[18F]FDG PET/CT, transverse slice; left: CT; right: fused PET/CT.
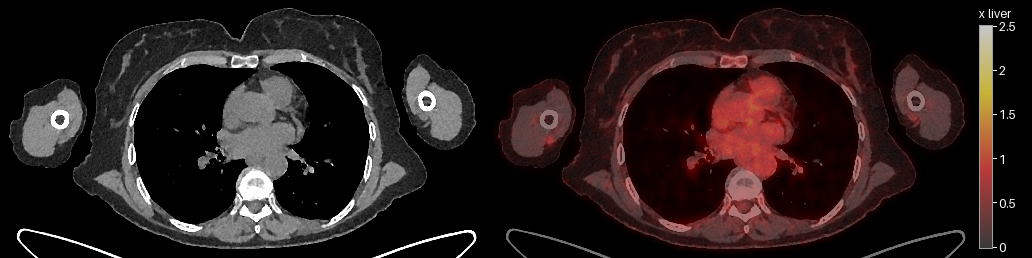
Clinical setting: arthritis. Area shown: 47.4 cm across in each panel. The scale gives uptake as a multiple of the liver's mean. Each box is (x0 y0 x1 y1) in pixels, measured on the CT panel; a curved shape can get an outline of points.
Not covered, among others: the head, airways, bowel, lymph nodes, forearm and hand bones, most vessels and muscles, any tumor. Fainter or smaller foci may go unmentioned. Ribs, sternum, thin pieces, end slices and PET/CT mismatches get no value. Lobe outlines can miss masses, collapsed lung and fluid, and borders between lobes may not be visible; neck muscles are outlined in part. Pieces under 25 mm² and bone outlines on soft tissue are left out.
Chest.
Anatomy and uptake:
Left lower lobe: (273 136 368 218); mean uptake 0.2 times the liver's
Right lower lobe: (135 144 245 223); mean uptake 0.1 times the liver's
Right middle lobe: (134 87 228 151); mean uptake 0.2 times the liver's
Left upper lobe: (275 61 369 152); mean uptake 0.1 times the liver's
Right upper lobe: (147 64 252 97); mean uptake 0.1 times the liver's
Left atrium: (234 123 291 155); mean uptake 0.8 times the liver's
Right atrium: (222 91 238 119); mean uptake 0.7 times the liver's
Right ventricle: (262 77 293 105); mean uptake 0.8 times the liver's
Aorta: (236 95 271 121) and (264 153 288 177); mean uptake 0.9 times the liver's
Left deep back muscles: (263 217 298 235); mean uptake 0.3 times the liver's
Right deep back muscles: (215 217 251 235); mean uptake 0.3 times the liver's
Left humerus: (418 90 435 111); mean uptake 0.2 times the liver's
Right humerus: (51 109 68 129); mean uptake 0.2 times the liver's
Sternum: (231 55 258 67)
Vertebrae (parts of three levels): (241 204 248 210) and (261 204 269 210) and (241 210 271 221) and (255 225 260 232)
Right ribs: (129 105 137 125) and (129 145 134 165) and (137 179 150 204) and (230 195 240 214) and (172 220 202 230)
Left ribs: (354 86 367 105) and (369 123 375 141) and (363 157 371 181) and (269 195 282 213) and (322 200 353 227)